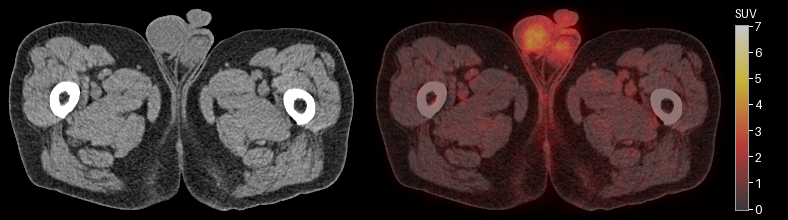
FDG PET/CT, axial view; left: CT; right: fused PET/CT.
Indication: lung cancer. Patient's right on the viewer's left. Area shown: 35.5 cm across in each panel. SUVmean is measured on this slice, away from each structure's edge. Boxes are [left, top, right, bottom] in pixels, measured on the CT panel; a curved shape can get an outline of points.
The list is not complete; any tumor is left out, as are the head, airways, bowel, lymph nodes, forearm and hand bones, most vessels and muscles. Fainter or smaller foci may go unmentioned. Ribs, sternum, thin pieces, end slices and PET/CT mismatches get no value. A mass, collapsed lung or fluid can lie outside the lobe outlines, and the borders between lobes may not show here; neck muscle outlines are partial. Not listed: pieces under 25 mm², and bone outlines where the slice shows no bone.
Level of the upper thighs, below the pelvic bones.
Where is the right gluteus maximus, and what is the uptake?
At [48, 143, 114, 187]; SUVmean 0.5.
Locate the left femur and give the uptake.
At [283, 88, 314, 123]; SUVmean 0.5.
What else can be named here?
Left gluteus maximus: [246, 137, 318, 190]; SUVmean 0.6
Right femur: [50, 81, 79, 117]; SUVmean 0.7